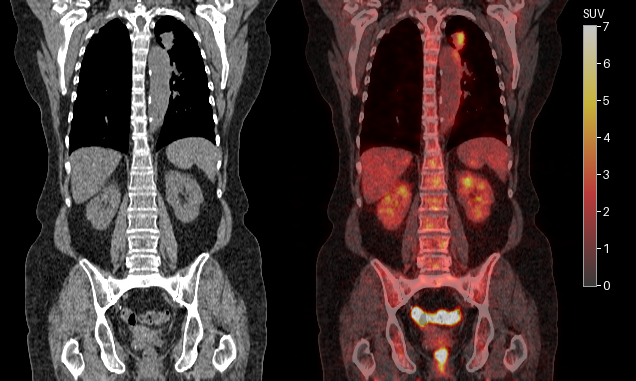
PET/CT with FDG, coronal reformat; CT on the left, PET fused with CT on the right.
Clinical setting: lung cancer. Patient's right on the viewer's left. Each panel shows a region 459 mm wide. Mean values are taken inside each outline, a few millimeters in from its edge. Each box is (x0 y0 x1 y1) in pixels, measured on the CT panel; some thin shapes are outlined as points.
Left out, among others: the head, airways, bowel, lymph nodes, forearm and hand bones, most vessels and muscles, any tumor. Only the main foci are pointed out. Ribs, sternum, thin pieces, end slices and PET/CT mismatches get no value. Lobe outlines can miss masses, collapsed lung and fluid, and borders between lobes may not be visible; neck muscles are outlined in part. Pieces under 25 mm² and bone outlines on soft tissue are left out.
The plane lies in the back part of the trunk.
The left kidney is at (165 171 202 222), SUVmean 2.7. Right kidney, (86 184 119 230), SUVmean 2.8. Liver, (70 146 121 204), SUVmean 2.0. Left lower lobe, (156 54 215 149), SUVmean 0.4. Right lower lobe, (69 60 131 153), SUVmean 0.3. Left upper lobe (154 17 204 68): SUVmean 0.3. Right upper lobe, (78 19 130 89), SUVmean 0.3. Spleen (166 137 216 181): SUVmean 1.8. Aorta, (147 45 169 132), SUVmean 1.4. The left deep back muscles are at (143 0 157 7). Right deep back muscles (119 0 134 10): SUVmean 0.8. Left gluteus maximus at (240 315 245 346). The right gluteus maximus is at (50 312 59 335), SUVmean 0.6. Left gluteus medius (201 259 241 333): SUVmean 0.5. Right gluteus medius, (58 265 88 342), SUVmean 0.6. Left gluteus minimus: (203 313 215 329). Left psoas, (156 195 175 262), SUVmean 0.9. Right psoas (111 195 127 262): SUVmean 0.9. Left ilium, acetabulum and ischium (175 253 208 371): SUVmean 1.5. Right hip bone, outline 79,259 86,259 106,280 106,288 113,303 106,308 103,316 106,326 110,330 114,352 124,364 125,369 122,372 109,371 101,357 101,349 95,341 96,312 95,304 93,303 92,285 85,270 79,264, SUVmean 1.6. The sacrum is at (107 272 178 301), SUVmean 2.1. Right clavicle, (69 0 88 7), SUVmean 1.0. Left femur (213 336 235 371): SUVmean 0.6. Right femur, (61 338 83 378), SUVmean 0.7. Left humerus, (214 0 232 12), SUVmean 0.8. Right humerus, (53 0 66 16), SUVmean 0.8. Left scapula outline 209,0 212,0 214,7 220,13 224,13 222,40 227,62 224,87 221,87 222,58 214,37 213,28 207,20 196,12 200,2 205,4: SUVmean 1.0. The right scapula is at outline 62,0 68,0 72,8 84,8 85,11 84,20 77,23 73,28 67,43 63,64 65,88 63,95 60,87 60,68 57,58 59,49 64,42 64,28 60,25 60,19 68,8 67,4, SUVmean 0.9. The vertebrae (parts of 17 levels) are at (134 4 144 12) and (140 8 158 18) and (119 9 138 20) and (130 19 150 37) and (132 38 148 50) and (133 51 146 63) and (132 64 144 76) and (132 77 142 89) and (132 92 143 104) and (131 105 144 117) and (132 118 145 134) and (132 137 148 151) and (131 152 151 168) and (129 171 155 189) and (128 191 157 209) and (126 214 157 232) and (128 236 157 252) and (126 255 159 271), SUVmean 2.6. Right ribs at (107 13 113 18) and (126 23 131 29) and (85 30 92 38) and (130 34 132 40) and (79 47 84 55) and (74 62 80 70) and (74 77 78 83) and (71 92 75 102) and (68 113 71 121) and (65 137 67 145) and (64 161 69 172) and (65 199 68 205). Left ribs: (158 8 183 20) and (150 21 153 27) and (194 32 200 42) and (201 51 204 57) and (205 66 209 74) and (208 83 212 91) and (209 96 214 106) and (213 114 216 123) and (216 135 218 145) and (217 161 219 168) and (217 190 221 196).
On PET there is increased uptake at (172 178 179 187) and (185 197 188 200), in or next to the left kidney (brightest of these: peak SUV 5.9 in this picture). Increased uptake in or close to the right kidney lies at (109 188 113 192); peak SUV 4.4 in this picture.
There is a focus of increased uptake in the chest, left of the midline, next to the left upper lobe (peak SUV 5.4 in this picture), at (165 32 172 46).
There is increased uptake at (120 306 168 326) and (143 347 155 365) (highest among them: peak above SUV 7, the top of the scale).